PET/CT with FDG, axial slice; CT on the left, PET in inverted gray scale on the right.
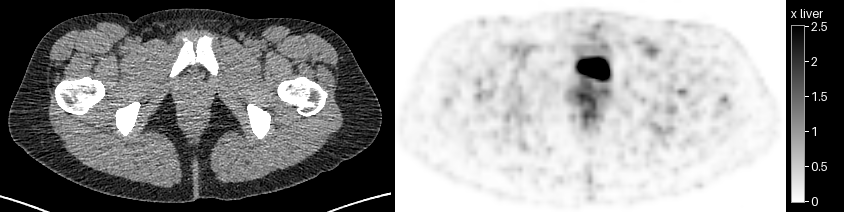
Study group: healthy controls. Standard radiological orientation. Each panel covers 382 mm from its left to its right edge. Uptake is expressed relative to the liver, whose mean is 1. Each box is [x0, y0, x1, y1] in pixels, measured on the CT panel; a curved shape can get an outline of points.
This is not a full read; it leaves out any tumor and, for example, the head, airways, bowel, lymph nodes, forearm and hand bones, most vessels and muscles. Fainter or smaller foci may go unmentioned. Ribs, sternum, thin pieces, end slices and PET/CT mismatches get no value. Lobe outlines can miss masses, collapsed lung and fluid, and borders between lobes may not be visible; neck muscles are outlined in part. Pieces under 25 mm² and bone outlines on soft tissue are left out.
Pelvis.
Outlined structures:
Left gluteus maximus: [214, 112, 337, 180]; mean uptake 0.2 times the liver's
Right gluteus maximus: [53, 115, 178, 185]; mean uptake 0.2 times the liver's
Left iliopsoas: [265, 52, 290, 76]; mean uptake 0.4 times the liver's
Right iliopsoas: [96, 55, 116, 77]; mean uptake 0.3 times the liver's
Left pubic body: [196, 35, 218, 76]
Left ischium: [247, 104, 270, 139]; mean uptake 0.5 times the liver's
Right ischium: [116, 101, 140, 136]; mean uptake 0.6 times the liver's
Right pubic body: [170, 38, 193, 76]
Left femur: [277, 77, 326, 116]; mean uptake 0.4 times the liver's
Right femur: [55, 77, 104, 114]; mean uptake 0.4 times the liver's
There is increased uptake at [182, 57, 214, 80] (peak over 2.5 x liver, where the scale ends).